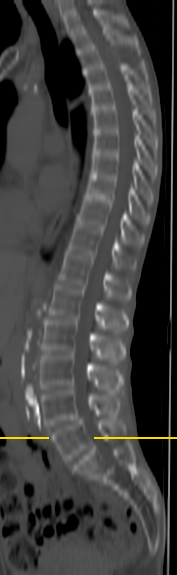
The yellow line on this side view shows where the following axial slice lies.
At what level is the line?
The slice is at L5.
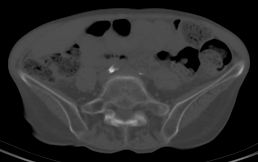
Axial CT, bone window.
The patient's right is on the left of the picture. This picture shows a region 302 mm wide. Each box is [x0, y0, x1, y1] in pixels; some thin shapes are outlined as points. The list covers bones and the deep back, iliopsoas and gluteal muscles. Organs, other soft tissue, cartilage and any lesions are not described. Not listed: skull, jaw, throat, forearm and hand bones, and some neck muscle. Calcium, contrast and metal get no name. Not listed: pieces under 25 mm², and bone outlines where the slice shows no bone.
L5 vertebra: [87, 76, 161, 113] and [105, 113, 144, 129]. Left ilium: outline 239,61 244,63 241,73 194,100 182,114 176,133 166,143 161,131 173,107 213,83. The right ilium is at outline 19,71 76,107 86,126 79,137 71,131 65,113 54,99 29,86 20,77. The sacrum is at [156, 104, 168, 115] and [81, 105, 89, 112]. Left deep back muscles: [131, 127, 160, 148]. The right deep back muscles are at [86, 122, 121, 148]. Left gluteus medius: outline 227,82 229,85 224,92 195,119 186,125 182,124 184,115 198,99. Right gluteus medius: outline 33,89 43,91 57,104 63,113 64,121 57,118. The left psoas is at [153, 70, 177, 88]. Left iliacus: [177, 89, 196, 99]. Right psoas: [75, 65, 96, 90].